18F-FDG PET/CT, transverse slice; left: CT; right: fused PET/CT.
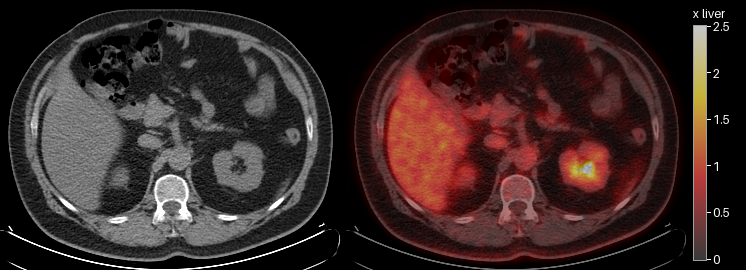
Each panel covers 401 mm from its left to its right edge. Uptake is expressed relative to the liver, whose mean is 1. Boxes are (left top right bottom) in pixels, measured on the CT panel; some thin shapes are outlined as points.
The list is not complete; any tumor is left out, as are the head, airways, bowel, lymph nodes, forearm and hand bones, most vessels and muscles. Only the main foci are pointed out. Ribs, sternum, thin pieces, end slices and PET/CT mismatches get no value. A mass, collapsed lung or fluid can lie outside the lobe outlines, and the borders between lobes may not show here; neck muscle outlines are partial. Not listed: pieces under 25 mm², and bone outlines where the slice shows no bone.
Abdomen.
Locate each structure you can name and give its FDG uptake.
Left kidney, (212 142 262 191), about 1.0 x liver. The right kidney is at (112 168 128 186). Liver, (42 67 122 210), mean uptake on this slice 1.0 times the whole liver's mean. The pancreas is at (143 95 164 126), about 0.6 x liver. Aorta, (167 146 189 169), about 0.7 x liver. IVC (138 133 161 148): about 0.8 x liver. Left paraspinal muscles (180 215 241 243): about 0.2 x liver. Right paraspinal muscles, (103 218 167 244), about 0.2 x liver. Right psoas muscle: (147 197 151 202). Vertebra, (152 175 191 223), about 0.5 x liver. Right ribs: (31 123 36 133) and (59 197 75 210) and (109 217 126 222). Left ribs at (307 119 312 138) and (269 198 283 210) and (218 215 237 219).
Increased uptake in or close to the left kidney lies at (229 163 246 174); peak above the display maximum of 2.5 x liver.